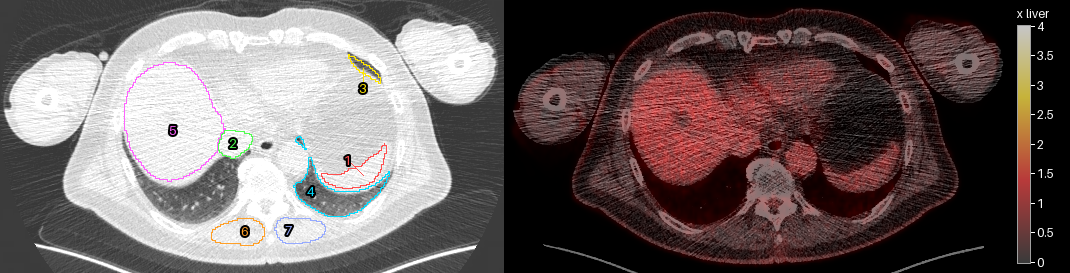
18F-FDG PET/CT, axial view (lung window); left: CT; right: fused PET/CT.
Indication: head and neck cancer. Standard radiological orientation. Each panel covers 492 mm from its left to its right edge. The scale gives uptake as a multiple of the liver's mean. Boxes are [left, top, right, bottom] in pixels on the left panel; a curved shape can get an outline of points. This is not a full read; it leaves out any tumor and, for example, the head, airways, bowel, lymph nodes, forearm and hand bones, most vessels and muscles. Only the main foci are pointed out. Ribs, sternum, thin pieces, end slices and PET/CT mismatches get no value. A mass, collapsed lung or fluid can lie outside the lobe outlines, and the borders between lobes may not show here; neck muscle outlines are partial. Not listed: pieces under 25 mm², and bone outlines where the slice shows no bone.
Lower chest and upper abdomen.
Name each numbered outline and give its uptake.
1: spleen, mean uptake 0.8 times the liver's
2: inferior vena cava, mean uptake 0.9 times the liver's
3: left upper lobe
4: left lower lobe, mean uptake 0.3 times the liver's
5: liver, mean uptake on this slice 1.0 times the whole liver's mean
6: right deep back muscles, mean uptake 0.3 times the liver's
7: left deep back muscles, mean uptake 0.3 times the liver's
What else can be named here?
Right lower lobe: [123, 137, 248, 224]; mean uptake 0.3 times the liver's
Myocardium: [305, 87, 311, 94]
Right atrium: [239, 109, 250, 119]
Right ventricle: [239, 58, 321, 111]; mean uptake 0.7 times the liver's
Aorta: [278, 143, 307, 176]; mean uptake 0.8 times the liver's
Left humerus: [446, 53, 471, 74]; mean uptake 0.2 times the liver's
Right humerus: [34, 88, 58, 111]; mean uptake 0.3 times the liver's
Sternum: [246, 37, 269, 44]
Vertebrae (parts of two levels): [254, 163, 282, 178] and [246, 190, 258, 199] and [271, 195, 287, 210] and [249, 203, 259, 210] and [248, 208, 287, 229]
Right ribs: [160, 38, 174, 51] and [128, 61, 143, 79] and [114, 108, 122, 129] and [122, 158, 134, 183] and [230, 190, 246, 214] and [151, 212, 192, 233]
Left ribs: [337, 39, 346, 46] and [369, 54, 385, 70] and [391, 91, 402, 111] and [396, 140, 403, 165] and [286, 192, 311, 215] and [345, 195, 384, 223]